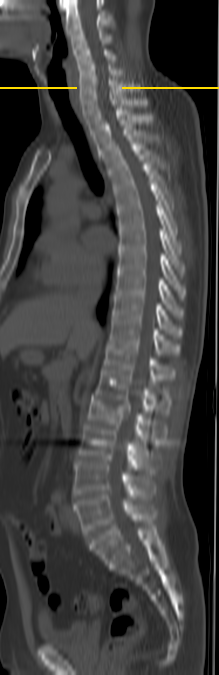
The yellow line on this side view shows where the following axial slice lies.
Level: C6.
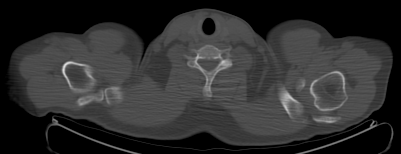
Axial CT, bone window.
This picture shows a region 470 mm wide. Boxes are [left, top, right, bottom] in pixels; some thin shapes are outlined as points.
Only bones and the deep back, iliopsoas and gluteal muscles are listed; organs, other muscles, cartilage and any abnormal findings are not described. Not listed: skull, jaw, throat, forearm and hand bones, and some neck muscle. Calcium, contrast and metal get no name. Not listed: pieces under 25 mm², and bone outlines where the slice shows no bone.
C6: outline 205,45 220,50 228,48 231,56 231,65 214,75 208,92 203,90 206,83 204,74 198,68 189,66 185,56 195,57 196,53 192,49 198,50. Left clavicle at [280, 88, 303, 118]. Right clavicle at [104, 86, 122, 102]. The left humerus is at [310, 70, 346, 112]. Right humerus: [62, 61, 96, 94]. Left scapula: [314, 113, 338, 122] and [298, 80, 304, 88]. Right scapula: [77, 89, 104, 105]. The left paraspinal muscles (part) are at [216, 78, 230, 95]. The right paraspinal muscles (part) are at [181, 74, 199, 91].